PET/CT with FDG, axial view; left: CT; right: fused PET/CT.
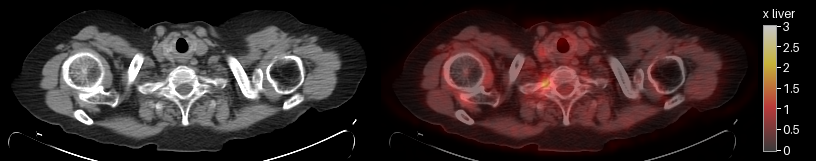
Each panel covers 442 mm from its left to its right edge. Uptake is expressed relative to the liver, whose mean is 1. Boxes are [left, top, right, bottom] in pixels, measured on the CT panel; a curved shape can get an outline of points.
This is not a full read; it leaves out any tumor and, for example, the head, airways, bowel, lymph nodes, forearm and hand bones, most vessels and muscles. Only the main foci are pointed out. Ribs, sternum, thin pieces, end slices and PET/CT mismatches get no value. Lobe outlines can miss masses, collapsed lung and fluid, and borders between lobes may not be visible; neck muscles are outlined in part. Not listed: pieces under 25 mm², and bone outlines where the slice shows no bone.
Lower neck and top of the chest.
Left lobe of the thyroid: [194, 40, 199, 46]. Right lobe of the thyroid: [161, 41, 171, 59]. Left paraspinal muscles, [191, 102, 211, 122], about 0.5 x liver. Right paraspinal muscles [158, 102, 178, 121]: about 0.4 x liver. The left clavicle is at outline 232,59 239,64 254,87 261,92 258,99 244,94 232,69 230,63. Right clavicle at [127, 56, 141, 83]. Left humerus [266, 56, 303, 93]: about 0.2 x liver. The right humerus is at [63, 52, 103, 93], about 0.3 x liver. The left scapula is at [284, 92, 301, 107] and [252, 71, 263, 92]. Right scapula, [79, 85, 118, 105] and [74, 110, 91, 123], about 0.3 x liver. Vertebrae (parts of three levels): [170, 66, 194, 78] and outline 171,79 194,79 214,88 213,92 205,92 191,103 187,111 187,124 183,124 181,109 175,101 155,94 158,89 167,86 and [156, 103, 161, 108]. Right rib at [139, 84, 160, 93]. Left rib at [212, 80, 224, 88].
A focus of increased uptake lies in the lower neck, right of the midline, next to the spine, at [161, 79, 168, 87]; up to 1.7 x liver. Uptake next to a vertebra can come from degenerative change or muscle, though infection, inflammation or a tumor can look alike.